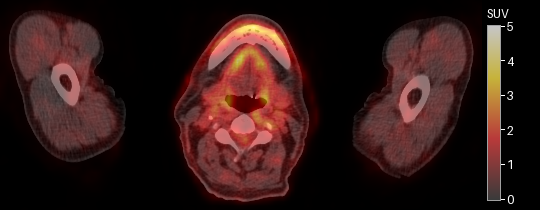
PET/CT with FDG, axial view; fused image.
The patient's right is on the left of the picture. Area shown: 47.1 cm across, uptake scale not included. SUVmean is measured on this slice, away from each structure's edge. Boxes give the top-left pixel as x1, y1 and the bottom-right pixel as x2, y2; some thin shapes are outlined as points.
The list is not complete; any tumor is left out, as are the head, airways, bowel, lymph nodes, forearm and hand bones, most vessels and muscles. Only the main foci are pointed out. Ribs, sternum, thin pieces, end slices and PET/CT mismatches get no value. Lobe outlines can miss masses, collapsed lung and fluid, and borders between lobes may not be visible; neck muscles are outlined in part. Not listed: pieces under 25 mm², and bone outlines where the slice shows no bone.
Level of the middle cervical spine.
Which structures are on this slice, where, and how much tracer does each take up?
| Structure | Location | Uptake |
|---|---|---|
| left humerus | x1=399 y1=74 x2=429 y2=122 | SUVmean 0.7 |
| right humerus | x1=51 y1=62 x2=79 y2=105 | SUVmean 0.8 |
| cervical vertebra | x1=232 y1=115 x2=254 y2=133 and x1=265 y1=122 x2=271 y2=128 and x1=216 y1=131 x2=245 y2=160 and x1=247 y1=131 x2=271 y2=150 | SUVmean 1.2 |
Focal uptake at the level of the middle of the neck, over 4 cm in front of the spine, near the midline, at x1=237 y1=25 x2=267 y2=32: peak SUV 4.0 in this picture. A focus of increased uptake lies at the level of the middle of the neck, over 4 cm in front of the spine, near the midline, at x1=234 y1=53 x2=243 y2=66; peak SUV 4.0 in this picture. Focal uptake at the level of the middle of the neck, over 4 cm in front of the spine, left of the midline, at x1=270 y1=34 x2=276 y2=38: peak SUV 3.5 in this picture. Focal uptake at the level of the middle of the neck, left of the midline, in front of the spine, at x1=262 y1=95 x2=267 y2=101: peak SUV 3.3 in this picture.